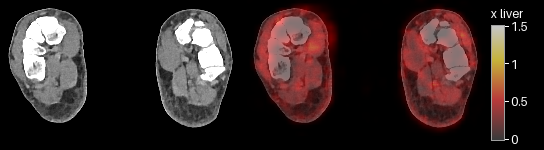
PET/CT with FDG, axial slice; left: CT; right: fused PET/CT.
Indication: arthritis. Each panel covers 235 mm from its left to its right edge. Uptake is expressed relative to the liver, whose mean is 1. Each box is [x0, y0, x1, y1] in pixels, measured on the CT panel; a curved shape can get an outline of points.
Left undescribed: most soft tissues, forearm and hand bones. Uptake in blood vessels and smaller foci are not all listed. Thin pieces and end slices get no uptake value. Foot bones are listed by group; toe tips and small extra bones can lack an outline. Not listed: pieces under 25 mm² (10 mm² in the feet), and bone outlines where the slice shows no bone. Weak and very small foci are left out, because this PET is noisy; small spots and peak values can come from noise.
Ankle or foot level.
Anatomy and uptake:
- Left tarsal bones: [175, 17, 225, 81]; mean uptake 0.1 times the liver's
- Right tarsal bones: [23, 16, 65, 81]; mean uptake 0.2 times the liver's